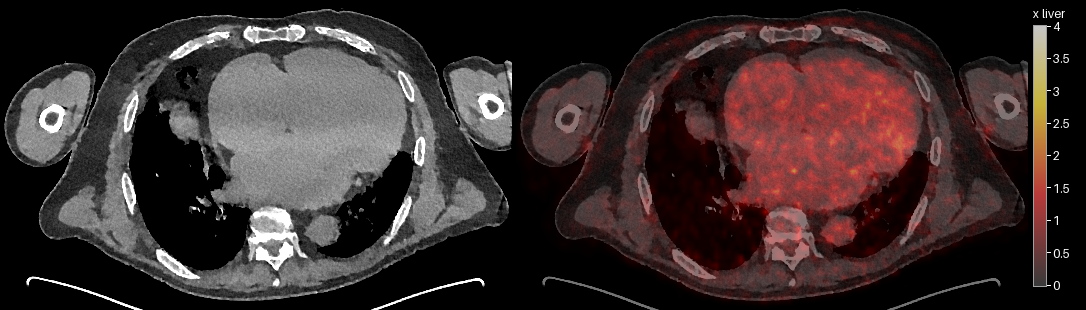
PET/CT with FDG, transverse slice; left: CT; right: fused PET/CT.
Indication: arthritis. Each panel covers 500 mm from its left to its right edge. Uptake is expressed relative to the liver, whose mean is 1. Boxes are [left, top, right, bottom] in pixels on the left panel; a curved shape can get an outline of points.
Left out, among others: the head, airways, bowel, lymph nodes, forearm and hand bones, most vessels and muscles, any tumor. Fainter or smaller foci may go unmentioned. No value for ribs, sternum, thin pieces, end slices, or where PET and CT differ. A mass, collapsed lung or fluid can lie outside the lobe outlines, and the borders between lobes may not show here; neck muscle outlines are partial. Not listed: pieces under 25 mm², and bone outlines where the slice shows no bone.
Lower chest and upper abdomen.
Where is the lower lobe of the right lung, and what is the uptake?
At [129, 132, 249, 270]; about 0.2 x liver.
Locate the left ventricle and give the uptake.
At [301, 87, 393, 172]; about 1.1 x liver.
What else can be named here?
Right paraspinal muscles: [228, 263, 271, 285]; about 0.3 x liver
Right humerus: [38, 103, 63, 131]; about 0.2 x liver
Liver: [167, 109, 201, 144]
Right ventricle: [284, 49, 380, 111]; about 0.8 x liver
Vertebrae (parts of three levels): [255, 207, 290, 223] and [252, 229, 290, 242] and [280, 243, 291, 252] and [257, 247, 267, 252] and [255, 250, 293, 269] and [274, 280, 279, 285]
Right atrium: [209, 58, 295, 151]; about 0.9 x liver
Left ribs: [356, 38, 374, 52] and [398, 72, 413, 102] and [414, 138, 424, 165] and outline 409,196 410,206 407,214 397,227 393,237 385,245 383,243 391,234 398,210 and [292, 232, 317, 260]
Left humerus: [479, 92, 504, 119]; about 0.2 x liver
Heart muscle: outline 380,75 394,83 404,98 404,131 396,152 382,168 354,177 351,173 374,158 388,140 394,120 391,96 380,86 368,86 355,91 336,111 309,112 309,109 358,76; about 0.9 x liver
Middle lobe of the right lung: [132, 102, 165, 148]
Left atrium: [235, 135, 347, 203]; about 1.0 x liver
Lower lobe of the left lung: [319, 152, 413, 257]; about 0.3 x liver
Left paraspinal muscles: [281, 260, 327, 283]; about 0.3 x liver
Sternum: [254, 25, 294, 41]
Right ribs: [169, 50, 181, 59] and [124, 96, 137, 131] and [123, 173, 136, 214] and [247, 237, 255, 259] and outline 157,250 162,250 189,272 199,277 191,279 180,276 167,268 158,259
Aorta: [308, 215, 340, 245]; about 0.9 x liver